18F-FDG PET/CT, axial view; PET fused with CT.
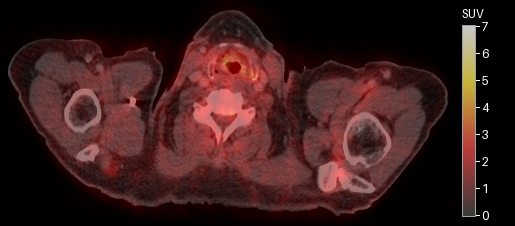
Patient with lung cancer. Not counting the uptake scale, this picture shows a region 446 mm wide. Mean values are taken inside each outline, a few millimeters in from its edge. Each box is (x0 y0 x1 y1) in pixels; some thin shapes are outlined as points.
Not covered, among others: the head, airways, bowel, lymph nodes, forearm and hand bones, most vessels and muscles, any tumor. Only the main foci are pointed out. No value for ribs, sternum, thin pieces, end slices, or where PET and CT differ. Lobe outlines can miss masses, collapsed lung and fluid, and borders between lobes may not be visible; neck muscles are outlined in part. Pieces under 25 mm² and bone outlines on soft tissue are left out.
Level of the middle cervical spine.
Structures:
Left deep back muscles (part): (228 132 251 163); SUVmean 1.6
Right deep back muscles (part): (186 129 210 157); SUVmean 1.5
Left clavicle: (317 162 338 191); SUVmean 1.5
Left humerus: (342 112 390 168); SUVmean 0.7
Right humerus: (64 88 100 133); SUVmean 0.8
Left scapula: (338 167 374 192); SUVmean 1.2
Right scapula: (75 145 99 161)
Cervical vertebrae (parts of two levels): (212 90 239 102) and outline 209,95 216,100 215,104 224,107 233,106 240,95 240,109 254,107 254,116 250,122 234,128 227,139 221,137 218,142 214,129 194,116 194,104 207,106; SUVmean 2.3